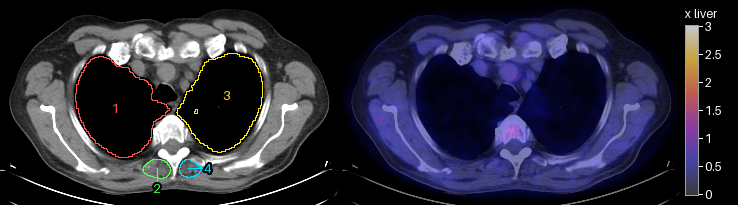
PET/CT with FDG, transverse slice; CT on the left, PET fused with CT on the right.
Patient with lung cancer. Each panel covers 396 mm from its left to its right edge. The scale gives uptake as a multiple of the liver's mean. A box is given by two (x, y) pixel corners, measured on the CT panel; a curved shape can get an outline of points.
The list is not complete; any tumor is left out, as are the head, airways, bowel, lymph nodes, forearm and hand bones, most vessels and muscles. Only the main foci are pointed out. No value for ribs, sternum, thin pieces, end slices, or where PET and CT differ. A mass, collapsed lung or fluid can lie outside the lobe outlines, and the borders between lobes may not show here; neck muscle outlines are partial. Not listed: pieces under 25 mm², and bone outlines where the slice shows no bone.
The slice passes through the chest.
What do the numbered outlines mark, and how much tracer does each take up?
1: right upper lobe, mean uptake 0.2 times the liver's
2: right deep back muscles, mean uptake 0.5 times the liver's
3: left upper lobe, mean uptake 0.2 times the liver's
4: left deep back muscles, mean uptake 0.4 times the liver's
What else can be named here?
Left clavicle: (176, 40)-(199, 57); mean uptake 0.5 times the liver's
Right clavicle: (134, 36)-(156, 56); mean uptake 0.5 times the liver's
Left scapula: outline (284, 104) (296, 104) (296, 107) (284, 113) (280, 133) (262, 149) (262, 163) (259, 166) (253, 164) (226, 169) (234, 162) (255, 154) (279, 130) (281, 107)
Right scapula: outline (42, 105) (54, 108) (55, 126) (75, 155) (96, 170) (108, 168) (106, 172) (84, 171) (77, 168) (76, 158) (54, 130) (52, 115) (41, 109)
Sternum: (139, 35)-(147, 38)
Vertebrae (parts of three levels): (160, 116)-(181, 127) and (161, 122)-(183, 143) and (177, 148)-(186, 154) and outline (187, 149) (188, 153) (179, 161) (173, 176) (171, 164) (165, 158) (162, 158) (158, 152) (174, 156) and (160, 149)-(166, 153) and (192, 158)-(204, 165)
Right ribs: (93, 46)-(104, 54) and (112, 48)-(128, 65) and (73, 62)-(83, 79) and (71, 111)-(98, 153) and (152, 128)-(158, 145)
Left ribs: (207, 36)-(223, 58) and (235, 45)-(245, 53) and (255, 56)-(266, 73) and (255, 100)-(268, 132) and (186, 129)-(190, 139) and (208, 157)-(229, 162)